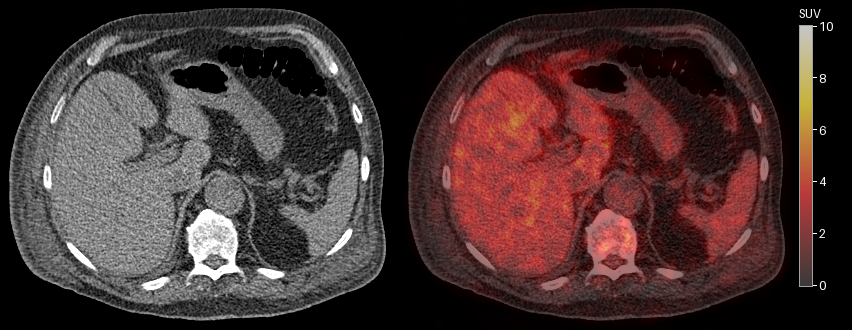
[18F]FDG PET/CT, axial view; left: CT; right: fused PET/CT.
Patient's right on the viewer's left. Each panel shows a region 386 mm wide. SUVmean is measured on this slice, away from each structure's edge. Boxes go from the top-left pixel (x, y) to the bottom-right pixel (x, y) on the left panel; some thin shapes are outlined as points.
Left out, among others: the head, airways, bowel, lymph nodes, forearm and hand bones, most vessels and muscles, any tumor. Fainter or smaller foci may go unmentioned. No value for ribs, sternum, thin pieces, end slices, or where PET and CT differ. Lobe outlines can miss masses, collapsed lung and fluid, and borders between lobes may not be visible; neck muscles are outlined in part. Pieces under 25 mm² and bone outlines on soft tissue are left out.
The slice passes through the abdomen.
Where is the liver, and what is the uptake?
At (52, 71) to (211, 274) and (153, 51) to (174, 60); SUVmean 3.1 outside the focus.
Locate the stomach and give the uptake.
Outline (195, 61) (225, 65) (271, 114) (283, 133) (282, 149) (275, 158) (264, 160) (261, 157) (249, 134) (228, 110) (196, 104) (185, 90) (173, 87) (167, 92) (164, 89) (161, 76) (169, 68); SUVmean 1.4.
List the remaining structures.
Aorta: (204, 178) to (245, 213); SUVmean 1.9
Inferior vena cava: (167, 174) to (189, 192); SUVmean 2.2
Left ribs: (332, 64) to (336, 72) and (352, 104) to (360, 121) and (363, 156) to (368, 178) and (327, 228) to (351, 254) and (258, 268) to (283, 277)
Left deep back muscles: (221, 276) to (283, 300); SUVmean 0.6
Right deep back muscles: (155, 278) to (211, 300); SUVmean 0.9
Vertebra: (187, 210) to (239, 280); SUVmean 3.1
Portal and splenic vein: (149, 147) to (179, 164) and (303, 174) to (314, 190) and (287, 168) to (297, 183); SUVmean 2.2
Spleen: outline (347, 150) (356, 151) (357, 156) (356, 200) (339, 237) (322, 254) (310, 254) (306, 231) (281, 210) (286, 205) (296, 205) (307, 213) (319, 210) (329, 197) (330, 181) (340, 169); SUVmean 2.6
Right ribs: (52, 96) to (65, 121) and (44, 165) to (49, 187) and (67, 242) to (94, 269) and (141, 278) to (169, 289)
Focal uptake in the liver, at (111, 113) to (125, 127): peak SUV 5.7 in this picture.